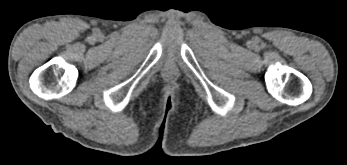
CT, axial slice, soft-tissue window.
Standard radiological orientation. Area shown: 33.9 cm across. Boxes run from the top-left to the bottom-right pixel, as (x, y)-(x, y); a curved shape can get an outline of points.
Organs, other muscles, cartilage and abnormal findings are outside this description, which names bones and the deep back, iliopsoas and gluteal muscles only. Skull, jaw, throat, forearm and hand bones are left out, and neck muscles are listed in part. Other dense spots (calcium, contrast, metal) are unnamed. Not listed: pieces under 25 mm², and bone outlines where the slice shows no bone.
Pelvic level.
| Structure | Location |
|---|---|
| left inferior pubic (ischiopubic) ramus and ischium | outline (181, 44) (188, 45) (203, 74) (213, 85) (234, 96) (231, 109) (225, 114) (213, 111) (206, 91) (182, 58) |
| right inferior pubic (ischiopubic) ramus and ischium | outline (158, 42) (160, 55) (138, 79) (125, 106) (120, 111) (110, 109) (104, 100) (104, 91) (128, 81) |
| left femur | (264, 63)-(311, 105) |
| right femur | (29, 57)-(78, 99) |
| left gluteus maximus | (192, 112)-(275, 144) |
| right gluteus maximus | (58, 107)-(135, 141) |
| left iliopsoas | (266, 51)-(277, 63) |
| right iliopsoas | (65, 45)-(83, 60) |